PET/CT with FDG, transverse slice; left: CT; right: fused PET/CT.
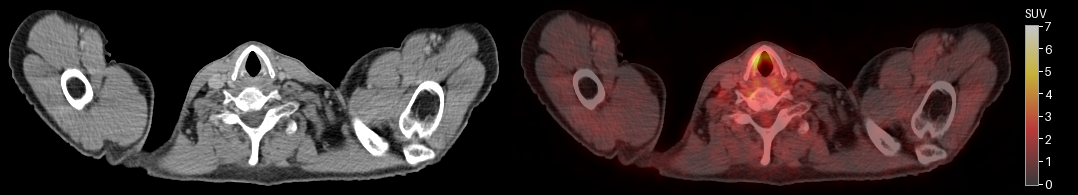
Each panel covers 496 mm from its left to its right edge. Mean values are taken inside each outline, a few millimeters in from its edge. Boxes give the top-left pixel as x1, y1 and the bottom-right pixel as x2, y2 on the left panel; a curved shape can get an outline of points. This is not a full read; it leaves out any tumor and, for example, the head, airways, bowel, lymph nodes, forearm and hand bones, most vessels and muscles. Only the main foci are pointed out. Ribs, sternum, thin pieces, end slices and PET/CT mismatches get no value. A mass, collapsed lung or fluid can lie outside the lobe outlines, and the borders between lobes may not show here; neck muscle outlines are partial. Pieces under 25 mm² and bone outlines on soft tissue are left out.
The slice passes through the lower neck.
Anatomy and uptake:
- Left deep back muscles (part): x1=262 y1=134 x2=290 y2=162; SUVmean 1.1
- Right deep back muscles (part): x1=216 y1=132 x2=246 y2=159; SUVmean 1.1
- Left clavicle: x1=353 y1=118 x2=388 y2=154; SUVmean 0.8
- Left humerus: x1=399 y1=80 x2=443 y2=141; SUVmean 0.5
- Right humerus: x1=61 y1=68 x2=92 y2=109; SUVmean 0.4
- Left scapula: x1=404 y1=139 x2=433 y2=164; SUVmean 0.6
- Vertebrae (parts of three levels): x1=223 y1=88 x2=279 y2=110 and outline 287,103 295,103 296,110 289,116 280,116 261,135 255,163 250,163 253,140 248,132 238,122 221,119 214,122 211,119 213,115 229,112 248,128 258,128 270,109 and x1=287 y1=121 x2=295 y2=133; SUVmean 2.2
A focus of increased uptake lies in the lower neck, near the midline, in front of the spine, at x1=239 y1=52 x2=260 y2=71; peak SUV 5.4 in this picture.